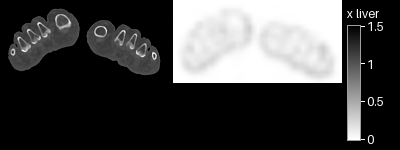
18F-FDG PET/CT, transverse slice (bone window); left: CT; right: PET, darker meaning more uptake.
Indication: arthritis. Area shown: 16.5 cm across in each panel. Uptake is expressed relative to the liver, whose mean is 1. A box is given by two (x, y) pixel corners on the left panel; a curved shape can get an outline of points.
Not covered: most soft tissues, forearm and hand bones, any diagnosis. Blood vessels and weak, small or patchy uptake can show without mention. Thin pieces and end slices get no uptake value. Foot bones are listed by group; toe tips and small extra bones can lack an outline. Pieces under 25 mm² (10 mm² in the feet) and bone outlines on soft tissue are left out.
The slice passes through the ankles or feet.
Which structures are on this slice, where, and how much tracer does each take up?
| Structure | Location |
|---|---|
| right metatarsal and toe bones | outline (37, 21) (50, 31) (47, 36) (40, 37) (38, 42) (31, 43) (28, 50) (23, 51) (20, 48) (17, 35) (30, 43) (31, 38) (26, 28) (39, 35) (40, 29) and (55, 12)-(70, 30) and (11, 47)-(15, 54) |
| left toe bones | (94, 26)-(107, 37) and (115, 29)-(125, 43) and (137, 43)-(147, 56) and (126, 32)-(137, 48) and (152, 51)-(156, 59) |